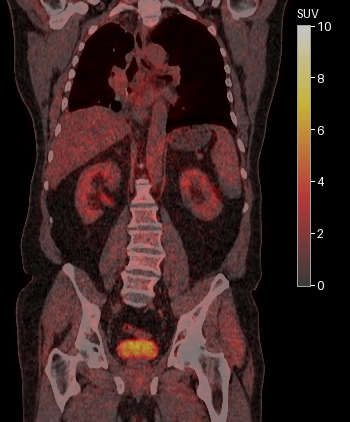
18F-FDG PET/CT, coronal slice; PET fused with CT.
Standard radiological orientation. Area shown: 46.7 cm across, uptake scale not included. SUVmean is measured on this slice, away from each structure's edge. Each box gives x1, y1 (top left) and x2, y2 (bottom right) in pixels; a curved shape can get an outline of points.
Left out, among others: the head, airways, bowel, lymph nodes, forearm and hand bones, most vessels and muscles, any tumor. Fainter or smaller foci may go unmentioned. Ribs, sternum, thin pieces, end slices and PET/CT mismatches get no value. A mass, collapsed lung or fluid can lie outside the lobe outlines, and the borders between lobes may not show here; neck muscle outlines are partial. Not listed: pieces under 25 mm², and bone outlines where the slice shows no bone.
The plane lies in the middle of the trunk.
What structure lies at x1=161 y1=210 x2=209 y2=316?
Left iliopsoas muscle, mean SUV 1.1.
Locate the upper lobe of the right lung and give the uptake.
At x1=75 y1=23 x2=133 y2=83; mean SUV 0.5.
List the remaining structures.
Lower lobe of the left lung: x1=166 y1=71 x2=235 y2=132 and x1=170 y1=64 x2=175 y2=65; mean SUV 0.4
Right iliac bone and acetabulum: outline 66,263 72,266 75,280 81,292 91,304 98,308 97,331 102,343 102,352 107,362 107,367 90,367 87,363 89,354 85,350 78,348 76,344 82,320 82,306 73,288 73,283 62,269 63,264; mean SUV 0.9
Aorta: x1=146 y1=101 x2=166 y2=183 and x1=147 y1=43 x2=165 y2=67; mean SUV 1.6
Left ribs: x1=161 y1=0 x2=171 y2=5 and x1=180 y1=8 x2=194 y2=18 and x1=208 y1=26 x2=215 y2=35 and x1=220 y1=49 x2=224 y2=55 and x1=224 y1=66 x2=229 y2=72 and x1=225 y1=79 x2=231 y2=85 and x1=227 y1=92 x2=231 y2=100 and x1=230 y1=113 x2=236 y2=125 and x1=238 y1=139 x2=243 y2=151 and x1=242 y1=169 x2=245 y2=177 and x1=244 y1=204 x2=246 y2=211
Left kidney: x1=178 y1=167 x2=222 y2=220; mean SUV 2.0
Pulmonary artery: x1=164 y1=66 x2=180 y2=80 and x1=115 y1=75 x2=126 y2=87; mean SUV 1.9
Right ischiopubic ramus: x1=115 y1=377 x2=123 y2=393
Left gluteus medius: x1=219 y1=291 x2=241 y2=344; mean SUV 1.6
Left atrium: x1=138 y1=92 x2=150 y2=106
Stomach with its contents: x1=169 y1=126 x2=210 y2=149; mean SUV 1.0
Vertebrae (parts of 9 levels): x1=142 y1=0 x2=151 y2=1 and x1=138 y1=0 x2=160 y2=16 and x1=143 y1=17 x2=157 y2=25 and x1=136 y1=178 x2=146 y2=181 and x1=132 y1=186 x2=153 y2=202 and x1=128 y1=206 x2=160 y2=226 and x1=127 y1=231 x2=161 y2=248 and x1=126 y1=251 x2=163 y2=273 and x1=122 y1=272 x2=157 y2=295; mean SUV 1.7
Right scapula: x1=49 y1=0 x2=87 y2=29; mean SUV 0.9
Right psoas muscle: x1=100 y1=210 x2=126 y2=284; mean SUV 1.1
Lower lobe of the right lung: x1=68 y1=77 x2=119 y2=110; mean SUV 0.5
Spleen: x1=208 y1=126 x2=241 y2=198; mean SUV 1.4
Left femur: x1=177 y1=341 x2=229 y2=421; mean SUV 0.7
Right kidney: x1=75 y1=161 x2=119 y2=222; mean SUV 2.2
Left clavicle: x1=194 y1=0 x2=202 y2=5
Right clavicle: x1=84 y1=0 x2=98 y2=5
Right femur: x1=45 y1=345 x2=91 y2=410; mean SUV 0.8
Bladder: x1=117 y1=339 x2=157 y2=357; SUV up to 6.6 here
Left scapula: x1=215 y1=0 x2=218 y2=5
Left gluteus minimus: x1=203 y1=300 x2=219 y2=348; mean SUV 1.2
Sacrum: x1=124 y1=300 x2=144 y2=307
Portal or splenic vein: x1=197 y1=154 x2=202 y2=158
Left humerus: x1=227 y1=0 x2=256 y2=18; mean SUV 0.5
Right iliopsoas muscle: x1=75 y1=270 x2=102 y2=303; mean SUV 0.9
Right adrenal: x1=115 y1=146 x2=121 y2=153
Right gluteus medius: x1=40 y1=270 x2=72 y2=355; mean SUV 1.1
Liver: x1=49 y1=107 x2=130 y2=188; mean SUV 1.8
Left ischiopubic ramus: x1=150 y1=377 x2=157 y2=395
Right gluteus minimus: outline 75,300 81,313 76,335 69,344 62,348 56,348 56,345 61,342 70,329 71,313 73,312 73,302; mean SUV 1.2
Left iliac bone and acetabulum: outline 217,274 222,274 227,279 227,288 216,294 204,313 200,326 200,333 204,342 202,344 190,342 183,346 177,353 177,359 182,367 173,367 172,365 169,367 167,360 169,359 181,315 187,313 195,304 198,304 209,292 211,281; mean SUV 1.1
Upper lobe of the left lung: x1=151 y1=15 x2=224 y2=72; mean SUV 0.4
Right ribs: x1=109 y1=4 x2=131 y2=16 and x1=89 y1=26 x2=96 y2=33 and x1=79 y1=43 x2=83 y2=50 and x1=73 y1=56 x2=77 y2=67 and x1=68 y1=69 x2=74 y2=78 and x1=65 y1=83 x2=69 y2=91 and x1=61 y1=98 x2=66 y2=110 and x1=54 y1=124 x2=59 y2=134 and x1=48 y1=150 x2=52 y2=160 and x1=44 y1=182 x2=47 y2=188
Right humerus: x1=40 y1=0 x2=66 y2=14; mean SUV 0.5